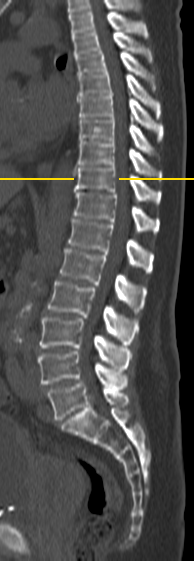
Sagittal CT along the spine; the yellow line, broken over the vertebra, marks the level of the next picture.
The line runs through the body of T10.
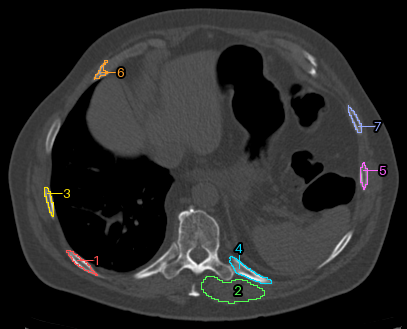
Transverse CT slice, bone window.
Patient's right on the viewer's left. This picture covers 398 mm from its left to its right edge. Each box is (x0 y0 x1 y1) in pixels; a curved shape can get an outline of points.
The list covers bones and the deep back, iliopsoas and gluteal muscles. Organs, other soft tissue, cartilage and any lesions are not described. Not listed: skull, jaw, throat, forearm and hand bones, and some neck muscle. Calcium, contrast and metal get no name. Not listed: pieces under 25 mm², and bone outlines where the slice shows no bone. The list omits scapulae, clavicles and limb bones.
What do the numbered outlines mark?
1: right 9th rib
2: left deep back muscles
3: right 8th rib
4: left 10th rib
5: left 8th rib
6: right 6th rib
7: left 7th rib
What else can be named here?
Part of T9: (189 285 197 295)
T10 vertebra: (163 209 232 280)
Left 9th rib: (318 230 353 267)
Right 7th rib: (46 117 60 150)
Right 10th rib: outline 173,243 177,248 176,254 160,271 142,278 134,278 134,274 154,263
Right deep back muscles: (135 274 190 296)